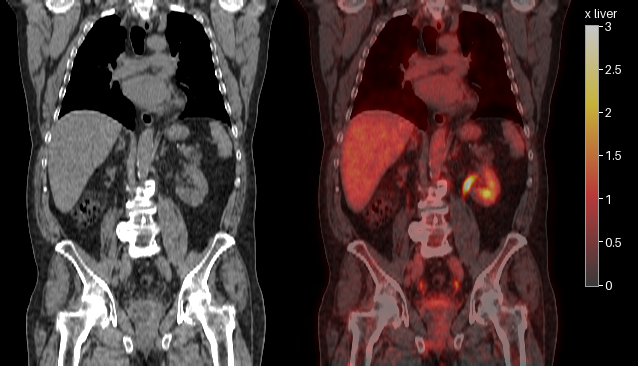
PET/CT with FDG, coronal reformat; CT on the left, PET fused with CT on the right.
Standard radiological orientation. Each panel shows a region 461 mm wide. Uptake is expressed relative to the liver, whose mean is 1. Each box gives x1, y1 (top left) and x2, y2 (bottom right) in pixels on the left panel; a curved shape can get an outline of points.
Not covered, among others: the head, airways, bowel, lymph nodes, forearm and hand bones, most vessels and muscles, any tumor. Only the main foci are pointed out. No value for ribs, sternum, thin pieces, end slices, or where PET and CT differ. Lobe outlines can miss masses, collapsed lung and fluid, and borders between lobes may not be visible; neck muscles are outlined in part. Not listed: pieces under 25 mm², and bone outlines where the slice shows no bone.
The plane lies in the middle of the trunk.
The left adrenal is at x1=160 y1=141 x2=167 y2=155. Right adrenal: x1=116 y1=135 x2=125 y2=152. Left kidney, x1=175 y1=166 x2=207 y2=205, about 1.3 x liver. Liver, x1=48 y1=109 x2=120 y2=212, here 1.1 times the whole liver's mean. Lower lobe of the left lung: outline 185,109 187,113 214,113 215,109 225,109 230,124 222,121 221,118 215,118 214,115 183,115. The lower lobe of the right lung is at x1=60 y1=88 x2=134 y2=127, about 0.4 x liver. Middle lobe of the right lung at x1=69 y1=78 x2=116 y2=93. The upper lobe of the left lung is at x1=166 y1=13 x2=224 y2=112, about 0.2 x liver. The upper lobe of the right lung is at x1=68 y1=16 x2=125 y2=87, about 0.2 x liver. Pancreas, x1=184 y1=150 x2=201 y2=162, about 0.4 x liver. The spleen is at x1=210 y1=122 x2=231 y2=155, about 0.6 x liver. Stomach with its contents x1=165 y1=125 x2=188 y2=140: about 0.7 x liver. Heart muscle: x1=171 y1=97 x2=183 y2=108. The left atrium is at x1=125 y1=75 x2=169 y2=108, about 0.7 x liver. Aorta x1=137 y1=128 x2=153 y2=177 and x1=147 y1=34 x2=165 y2=49: about 0.8 x liver. Right external iliac artery: x1=112 y1=275 x2=117 y2=284. The right iliac artery is at x1=115 y1=263 x2=119 y2=268. Left iliac vein: x1=157 y1=257 x2=171 y2=281. Right iliac vein at x1=120 y1=253 x2=128 y2=281. Portal or splenic vein: x1=181 y1=147 x2=192 y2=152. The pulmonary artery is at x1=113 y1=56 x2=168 y2=80, about 0.7 x liver. Left gluteus medius x1=220 y1=247 x2=245 y2=299: about 0.3 x liver. Right gluteus medius x1=45 y1=263 x2=67 y2=312: about 0.3 x liver. The left gluteus minimus is at x1=208 y1=260 x2=223 y2=302, about 0.3 x liver. Right gluteus minimus x1=65 y1=260 x2=81 y2=306: about 0.3 x liver. Left iliopsoas muscle x1=158 y1=197 x2=212 y2=274: about 0.2 x liver. Right iliopsoas muscle, x1=77 y1=210 x2=116 y2=281, about 0.3 x liver. Left iliac bone and acetabulum outline 220,231 224,231 225,235 233,238 234,243 222,249 219,256 215,257 210,266 206,282 210,299 208,302 206,299 193,299 192,302 187,302 186,306 185,302 183,312 188,313 191,319 190,324 189,321 177,321 179,294 185,278 192,269 195,269 208,256 216,235 219,235: about 0.3 x liver. Left ischiopubic ramus and ischium at x1=162 y1=335 x2=171 y2=349. Right iliac bone and acetabulum, outline 61,241 71,241 79,259 107,285 109,293 114,300 116,324 112,324 111,321 107,324 109,310 103,309 99,302 83,302 84,282 72,260 68,259 67,256 63,256 63,253 58,252 56,249 56,244 60,244, about 0.4 x liver. Right ischiopubic ramus and ischium at x1=123 y1=335 x2=132 y2=352. Sacrum: x1=132 y1=250 x2=143 y2=256. Left femur x1=186 y1=297 x2=234 y2=365: about 0.2 x liver. The right femur is at x1=56 y1=300 x2=106 y2=365, about 0.3 x liver. Left humerus, x1=219 y1=0 x2=242 y2=12, about 0.2 x liver. Right humerus, x1=47 y1=0 x2=73 y2=12, about 0.2 x liver. Vertebrae (parts of five levels), x1=130 y1=0 x2=152 y2=8 and x1=138 y1=9 x2=149 y2=18 and x1=137 y1=188 x2=142 y2=193 and x1=126 y1=191 x2=149 y2=205 and x1=122 y1=210 x2=155 y2=227 and x1=124 y1=228 x2=156 y2=249, about 0.5 x liver. Right ribs at x1=102 y1=9 x2=113 y2=18 and x1=84 y1=22 x2=91 y2=30 and x1=78 y1=38 x2=83 y2=43 and x1=71 y1=50 x2=76 y2=55 and x1=67 y1=59 x2=72 y2=68 and x1=64 y1=75 x2=69 y2=80 and x1=59 y1=88 x2=65 y2=96 and x1=54 y1=109 x2=59 y2=118 and x1=45 y1=131 x2=49 y2=143 and x1=42 y1=160 x2=45 y2=165. Left ribs at x1=172 y1=3 x2=184 y2=12 and x1=194 y1=16 x2=202 y2=21 and x1=205 y1=28 x2=211 y2=37 and x1=210 y1=44 x2=215 y2=49 and x1=213 y1=56 x2=217 y2=62 and x1=215 y1=69 x2=220 y2=77 and x1=219 y1=84 x2=225 y2=93 and x1=225 y1=103 x2=230 y2=115 and x1=232 y1=125 x2=237 y2=137 and x1=237 y1=150 x2=240 y2=159 and x1=235 y1=178 x2=239 y2=184.
Increased uptake in or close to the left kidney lies at x1=172 y1=175 x2=180 y2=190 and x1=191 y1=191 x2=196 y2=196; brightest of these: peak above the display maximum of 3 x liver.